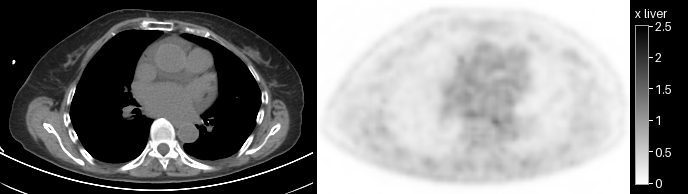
[18F]FDG PET/CT, transverse slice; CT on the left, PET in inverted gray scale on the right.
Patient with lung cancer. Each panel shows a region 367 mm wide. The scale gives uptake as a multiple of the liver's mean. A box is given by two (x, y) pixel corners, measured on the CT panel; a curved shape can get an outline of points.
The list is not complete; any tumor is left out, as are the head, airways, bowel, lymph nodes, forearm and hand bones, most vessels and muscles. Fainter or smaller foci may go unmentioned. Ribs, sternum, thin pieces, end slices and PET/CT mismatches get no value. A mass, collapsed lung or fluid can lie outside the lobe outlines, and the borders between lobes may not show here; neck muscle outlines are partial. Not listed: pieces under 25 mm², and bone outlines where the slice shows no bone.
The slice passes through the chest.
| Structure | Location | Uptake |
|---|---|---|
| left lower lobe | (184, 113)-(255, 161) | mean uptake 0.3 times the liver's |
| right lower lobe | (71, 107)-(151, 162) | mean uptake 0.3 times the liver's |
| right middle lobe | (70, 61)-(134, 116) | mean uptake 0.3 times the liver's |
| left upper lobe | (184, 34)-(260, 117) | mean uptake 0.2 times the liver's |
| right upper lobe | (83, 30)-(161, 74) | mean uptake 0.2 times the liver's |
| left atrium | (147, 84)-(194, 115) | mean uptake 0.8 times the liver's |
| right atrium | (140, 56)-(148, 67) | - |
| aorta | (155, 45)-(183, 72) and (178, 123)-(198, 143) | mean uptake 0.8 times the liver's |
| pulmonary artery | (186, 51)-(208, 73) | mean uptake 0.7 times the liver's |
| left deep back muscles | (168, 161)-(193, 174) | - |
| right deep back muscles | (139, 160)-(160, 173) | - |
| left scapula | (246, 124)-(279, 153) | - |
| right scapula | (44, 123)-(83, 164) | - |
| sternum | (145, 21)-(173, 30) | - |
| vertebrae (parts of two levels) | outline (159, 119) (168, 122) (173, 129) (173, 150) (177, 156) (166, 156) (170, 147) (162, 141) (155, 148) (161, 157) (151, 156) (144, 164) (153, 149) (152, 125) and (160, 158)-(167, 167) | - |
| right ribs | (68, 88)-(74, 104) and (64, 114)-(69, 126) and (69, 130)-(77, 142) and outline (149, 143) (151, 147) (139, 164) (125, 170) (119, 170) (136, 159) and (81, 149)-(92, 163) | - |
| left ribs | (249, 67)-(258, 80) and (262, 93)-(267, 103) and (257, 111)-(263, 123) and (238, 136)-(252, 156) and outline (177, 144) (190, 159) (213, 168) (204, 169) (185, 163) (175, 147) | - |